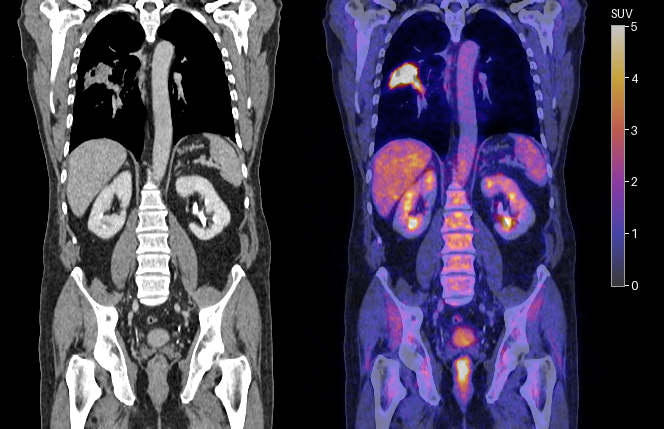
[18F]FDG PET/CT, coronal view; CT on the left, PET fused with CT on the right.
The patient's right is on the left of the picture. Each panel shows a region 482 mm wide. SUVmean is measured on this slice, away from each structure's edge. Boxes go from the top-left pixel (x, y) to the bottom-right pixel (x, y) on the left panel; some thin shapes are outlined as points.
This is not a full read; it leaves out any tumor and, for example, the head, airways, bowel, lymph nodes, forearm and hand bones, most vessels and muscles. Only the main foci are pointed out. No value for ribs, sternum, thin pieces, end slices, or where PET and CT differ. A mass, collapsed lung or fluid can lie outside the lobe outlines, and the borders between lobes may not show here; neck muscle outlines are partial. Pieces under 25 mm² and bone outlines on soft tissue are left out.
The plane lies in the back part of the trunk.
| Structure | Location | Uptake |
|---|---|---|
| left adrenal gland | (173, 161) to (180, 169) | - |
| right adrenal gland | (124, 161) to (128, 166) | - |
| left kidney | (176, 176) to (229, 239) | SUVmean 2.0, below the liver |
| right kidney | (87, 170) to (130, 239) | SUVmean 2.4, similar to the liver |
| liver | (67, 139) to (126, 216) | SUVmean 2.6 |
| left lower lobe | (171, 73) to (235, 143) and (169, 75) to (171, 85) and (169, 88) to (171, 93) | SUVmean 0.4, well below the liver |
| right lower lobe | (68, 84) to (144, 158) and (131, 64) to (138, 72) | SUVmean 0.4, well below the liver |
| right middle lobe | (76, 92) to (80, 95) | - |
| left upper lobe | (158, 9) to (226, 81) | SUVmean 0.4, well below the liver |
| right upper lobe | (76, 13) to (144, 91) | SUVmean 0.4, well below the liver |
| spleen | (204, 133) to (241, 186) | SUVmean 2.1, below the liver |
| aorta | (151, 41) to (172, 183) | SUVmean 1.6, below the liver |
| portal and splenic vein | (199, 157) to (217, 166) | - |
| pulmonary artery | (173, 73) to (181, 85) | - |
| left gluteus medius | (234, 279) to (257, 351) | SUVmean 1.0 |
| right gluteus medius | (54, 279) to (79, 362) | SUVmean 0.9 |
| left gluteus minimus | (220, 300) to (237, 353) | SUVmean 1.3 |
| right gluteus minimus | (75, 298) to (95, 353) | SUVmean 1.9 |
| left iliopsoas | outline (169, 214) (172, 214) (175, 222) (183, 230) (193, 249) (195, 289) (200, 290) (205, 287) (219, 288) (225, 284) (225, 281) (230, 281) (226, 293) (210, 306) (200, 308) (176, 271) (176, 266) (173, 263) (173, 249) (169, 241) | SUVmean 0.8 |
| right psoas | (112, 212) to (136, 284) | SUVmean 0.8 |
| right iliopsoas | (90, 281) to (116, 304) | SUVmean 0.7 |
| left ilium, acetabulum and ischium | outline (234, 264) (240, 266) (244, 276) (233, 290) (221, 313) (219, 334) (223, 349) (211, 356) (211, 366) (199, 378) (192, 398) (187, 402) (182, 402) (181, 393) (186, 387) (192, 354) (200, 336) (200, 311) (221, 300) (229, 291) (233, 284) | SUVmean 1.3 |
| right ilium, acetabulum and ischium | outline (76, 266) (80, 270) (81, 282) (89, 295) (101, 305) (111, 307) (116, 315) (113, 334) (125, 363) (125, 376) (127, 377) (131, 394) (134, 397) (132, 404) (126, 404) (116, 396) (111, 373) (93, 355) (97, 336) (95, 311) (70, 274) | SUVmean 1.2 |
| sacrum | (140, 298) to (165, 304) | - |
| left clavicle | (205, 0) to (234, 12) | SUVmean 0.4 |
| right clavicle | (67, 0) to (89, 8) | SUVmean 0.6 |
| left femur | (209, 350) to (249, 428) | SUVmean 1.0 |
| right femur | (66, 356) to (100, 428) | SUVmean 0.9 |
| left humerus | (238, 0) to (255, 21) | SUVmean 0.3 |
| right humerus | (40, 0) to (58, 21) | SUVmean 0.3 |
| left scapula | (213, 7) to (248, 51) and (234, 0) to (241, 3) and (247, 97) to (249, 106) | SUVmean 0.8 |
| right scapula | outline (65, 7) (68, 9) (80, 7) (83, 9) (83, 18) (81, 21) (70, 25) (66, 30) (61, 55) (52, 81) (52, 30) (49, 22) (57, 16) (60, 9) and (50, 92) to (53, 110) | SUVmean 0.8 |
| vertebrae (parts of 10 levels) | (136, 0) to (146, 5) and (151, 0) to (162, 3) and (135, 4) to (162, 25) and (143, 26) to (157, 38) and (148, 39) to (152, 40) and (144, 184) to (153, 186) and (140, 191) to (163, 207) and (136, 212) to (167, 229) and (136, 234) to (169, 252) and (136, 255) to (169, 273) and (136, 275) to (169, 297) | SUVmean 2.5 |
| right ribs | (119, 6) to (133, 10) and (95, 11) to (108, 21) and (80, 36) to (85, 42) and (74, 49) to (79, 57) and (70, 64) to (75, 74) and (68, 81) to (74, 87) and (68, 96) to (72, 104) and (67, 114) to (71, 126) and (63, 142) to (67, 156) and (61, 170) to (64, 183) and (62, 202) to (66, 213) and (72, 238) to (75, 243) | - |
| left ribs | (163, 4) to (173, 12) and (194, 13) to (205, 23) and (214, 34) to (219, 42) and (222, 49) to (227, 55) and (225, 62) to (230, 68) and (228, 75) to (234, 83) and (230, 92) to (236, 100) and (232, 109) to (237, 119) and (236, 135) to (240, 147) and (242, 165) to (246, 177) and (245, 197) to (248, 207) | - |
On PET there is increased uptake at (197, 217) to (205, 228) and (204, 193) to (208, 198), in or next to the left kidney (brightest of these: peak above SUV 5, the top of the scale). Increased uptake in or close to the right kidney lies at (100, 206) to (104, 209), (102, 193) to (106, 196) and (103, 217) to (111, 228); brightest of these: peak above SUV 5, the top of the scale.
A focus of increased uptake lies in the right lung field, in or next to the right upper lobe, at (84, 64) to (114, 89); peak above SUV 5, the top of the scale.
There is also increased uptake at (152, 360) to (163, 381) (peak above SUV 5, the top of the scale), outside the named organs.